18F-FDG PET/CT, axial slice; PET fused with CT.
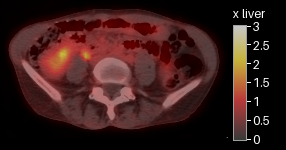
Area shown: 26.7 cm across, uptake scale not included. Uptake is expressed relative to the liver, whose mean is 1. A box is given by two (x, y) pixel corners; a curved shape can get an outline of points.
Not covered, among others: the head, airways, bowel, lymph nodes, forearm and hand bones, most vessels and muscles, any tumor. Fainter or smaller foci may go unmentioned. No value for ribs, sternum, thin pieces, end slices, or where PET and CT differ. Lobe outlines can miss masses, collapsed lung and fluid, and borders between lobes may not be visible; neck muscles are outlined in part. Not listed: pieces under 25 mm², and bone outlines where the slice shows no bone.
Level of the iliac crests.
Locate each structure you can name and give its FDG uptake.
[{"structure": "right kidney", "location": "(41, 61)-(63, 78)", "uptake": "about 1.1 x liver"}, {"structure": "right common iliac vein", "location": "(90, 56)-(98, 63)"}, {"structure": "left paraspinal muscles", "location": "(117, 102)-(158, 127)", "uptake": "about 0.3 x liver"}, {"structure": "right paraspinal muscles", "location": "(61, 97)-(105, 127)", "uptake": "about 0.3 x liver"}, {"structure": "left psoas muscle", "location": "(134, 53)-(154, 83)", "uptake": "about 0.3 x liver"}, {"structure": "right psoas muscle", "location": "(66, 56)-(86, 82)", "uptake": "about 0.3 x liver"}, {"structure": "left iliac bone", "location": "outline (196, 80) (199, 81) (198, 83) (174, 103) (167, 107) (163, 105) (169, 95)"}, {"structure": "right iliac bone", "location": "outline (23, 62) (28, 64) (59, 94) (60, 100) (52, 98) (35, 82) (24, 68)"}, {"structure": "vertebrae (parts of two levels)", "location": "outline (107, 58) (118, 60) (125, 64) (126, 67) (118, 64) (109, 64) (99, 71) (98, 77) (95, 76) (93, 72) (95, 66) (100, 61) and (109, 80)-(125, 83) and (121, 87)-(134, 99) and (89, 88)-(102, 98) and outline (101, 94) (111, 102) (121, 95) (127, 100) (115, 104) (112, 107) (113, 117) (110, 118) (107, 106) (95, 98)"}]